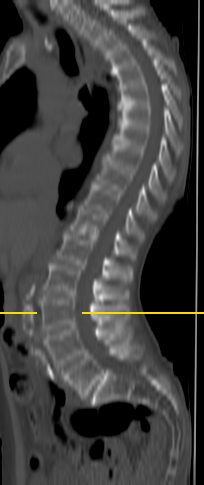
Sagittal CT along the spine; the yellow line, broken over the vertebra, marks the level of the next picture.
The line runs through the body of L3.
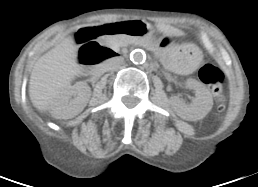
CT, axial slice, soft-tissue window.
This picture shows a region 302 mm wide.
Body composition at L3:
Visceral fat: 32 cm²
Skeletal muscle: 92 cm², mean density 19 HU
Subcutaneous fat: 69 cm²